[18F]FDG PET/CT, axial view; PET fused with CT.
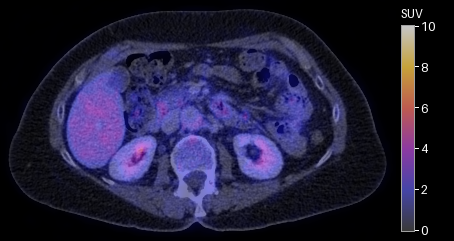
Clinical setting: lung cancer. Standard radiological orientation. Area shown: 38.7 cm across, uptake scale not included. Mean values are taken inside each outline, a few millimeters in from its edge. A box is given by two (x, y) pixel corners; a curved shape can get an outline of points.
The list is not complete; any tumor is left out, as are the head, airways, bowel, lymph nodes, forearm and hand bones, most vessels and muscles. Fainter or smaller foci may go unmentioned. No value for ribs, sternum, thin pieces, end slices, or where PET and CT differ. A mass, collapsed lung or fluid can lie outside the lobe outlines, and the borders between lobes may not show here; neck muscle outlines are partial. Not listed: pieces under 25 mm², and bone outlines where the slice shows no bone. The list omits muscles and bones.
Abdominal level.
On this slice:
Gallbladder: (108, 66)-(129, 91); SUVmean 1.6
Left kidney: (233, 134)-(283, 179); SUVmean 2.5
Right kidney: (110, 135)-(155, 179); SUVmean 2.5
Liver: (67, 71)-(124, 168); SUVmean 2.9
Pancreas: (158, 88)-(194, 110); SUVmean 2.1
Aorta: (181, 106)-(201, 128); SUVmean 1.9
Inferior vena cava: (161, 109)-(178, 133); SUVmean 1.5
On PET there is increased uptake at (137, 147)-(143, 154), in or next to the right kidney (peak SUV 4.9 in this picture).